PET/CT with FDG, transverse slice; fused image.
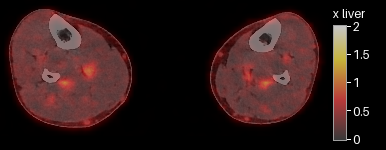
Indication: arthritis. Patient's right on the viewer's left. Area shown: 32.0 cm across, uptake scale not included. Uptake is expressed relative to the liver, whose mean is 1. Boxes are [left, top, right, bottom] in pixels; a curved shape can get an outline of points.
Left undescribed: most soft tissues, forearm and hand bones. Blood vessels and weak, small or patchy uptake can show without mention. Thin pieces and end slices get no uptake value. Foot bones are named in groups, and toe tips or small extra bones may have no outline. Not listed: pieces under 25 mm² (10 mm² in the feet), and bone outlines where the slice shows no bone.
The slice passes through the lower legs.
Structures:
- Left fibula: [273, 70, 289, 85]
- Right fibula: [41, 69, 59, 83]
- Left tibia: [249, 18, 282, 52]; about 0.1 x liver
- Right tibia: [49, 13, 80, 49]; about 0.1 x liver
A focus of increased uptake lies in the right lower leg, next to the right fibula, at [61, 81, 68, 85]; up to 1.0 x liver. Blood vessels and other physiologic uptake can look like this, as can disease.